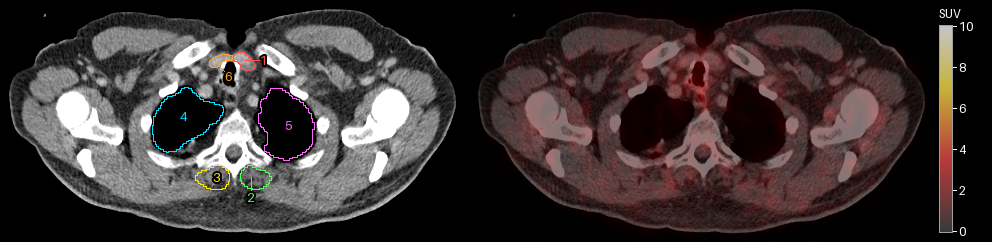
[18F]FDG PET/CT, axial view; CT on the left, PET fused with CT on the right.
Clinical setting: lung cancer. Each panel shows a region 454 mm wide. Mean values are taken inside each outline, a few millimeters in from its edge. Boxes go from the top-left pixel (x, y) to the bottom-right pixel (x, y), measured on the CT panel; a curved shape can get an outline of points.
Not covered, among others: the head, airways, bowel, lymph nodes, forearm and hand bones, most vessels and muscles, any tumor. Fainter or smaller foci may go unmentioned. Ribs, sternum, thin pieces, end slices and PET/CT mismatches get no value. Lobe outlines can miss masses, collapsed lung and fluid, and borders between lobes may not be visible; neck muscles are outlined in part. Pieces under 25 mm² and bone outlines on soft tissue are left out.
Level of the thoracic inlet.
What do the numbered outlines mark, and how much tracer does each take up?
1: left lobe of the thyroid
2: left paraspinal muscles, mean SUV 0.9
3: right paraspinal muscles, mean SUV 1.2
4: upper lobe of the right lung, mean SUV 0.4
5: upper lobe of the left lung, mean SUV 0.4
6: right lobe of the thyroid
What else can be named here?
Left clavicle: (258, 45) to (296, 75); mean SUV 0.7
Right clavicle: (172, 42) to (210, 68); mean SUV 0.7
Left humerus: (369, 88) to (409, 131); mean SUV 0.8
Right humerus: (56, 91) to (93, 131); mean SUV 0.8
Left scapula: (341, 116) to (394, 147) and (369, 150) to (387, 180); mean SUV 0.7
Right scapula: (71, 109) to (122, 145) and (77, 148) to (94, 176); mean SUV 0.8
Vertebrae (parts of two levels): (218, 112) to (250, 142) and outline (224, 143) (227, 145) (223, 154) (228, 163) (238, 162) (242, 156) (241, 144) (244, 144) (251, 155) (263, 161) (263, 168) (245, 163) (233, 175) (226, 166) (218, 163) (201, 168) (199, 164) (217, 155); mean SUV 0.9
Right ribs: (160, 84) to (176, 97) and (141, 116) to (151, 131) and outline (216, 140) (218, 144) (215, 151) (206, 154) (198, 162) (193, 161) (179, 166) (164, 166) (149, 154) (149, 152) (155, 153) (175, 162) (188, 161) (195, 159) (210, 148)
Left ribs: (290, 85) to (306, 100) and (317, 119) to (328, 132) and (249, 140) to (269, 160) and (297, 152) to (322, 168)